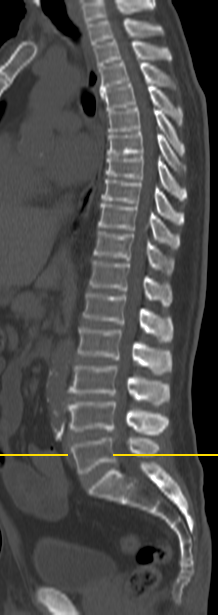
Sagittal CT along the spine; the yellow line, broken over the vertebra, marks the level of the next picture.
The line crosses the L5 vertebral body.
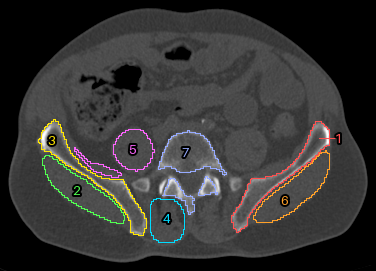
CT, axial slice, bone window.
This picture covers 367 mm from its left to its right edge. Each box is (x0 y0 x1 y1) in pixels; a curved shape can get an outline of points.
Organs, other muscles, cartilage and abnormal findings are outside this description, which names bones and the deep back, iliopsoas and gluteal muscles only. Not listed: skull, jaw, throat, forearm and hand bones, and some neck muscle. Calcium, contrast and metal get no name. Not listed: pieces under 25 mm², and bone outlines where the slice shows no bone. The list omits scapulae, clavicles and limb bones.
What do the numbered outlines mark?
1: left pelvic bone
2: right gluteus medius
3: right pelvic bone
4: right paraspinal muscles
5: right psoas and iliacus
6: left gluteus medius
7: L5
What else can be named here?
Sacrum: (131 178 149 192) and (228 176 241 191)
Left paraspinal muscles: (196 201 229 242)
Left psoas muscle: (224 129 264 168)
Left iliacus muscle: outline 302,141 303,146 300,151 286,166 271,174 255,174 256,169 286,158